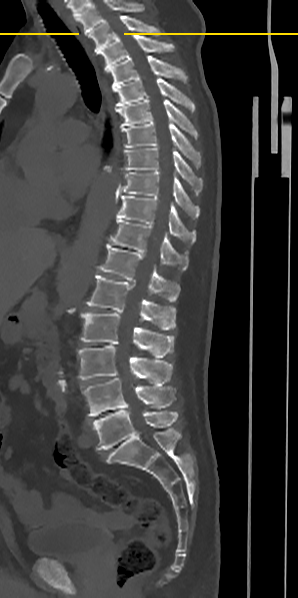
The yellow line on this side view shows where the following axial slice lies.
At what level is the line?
The line crosses the T2 vertebral body.
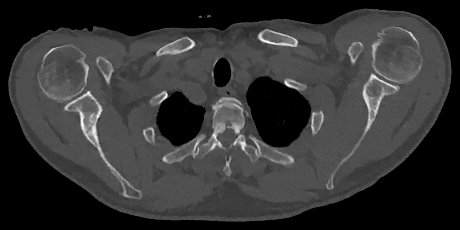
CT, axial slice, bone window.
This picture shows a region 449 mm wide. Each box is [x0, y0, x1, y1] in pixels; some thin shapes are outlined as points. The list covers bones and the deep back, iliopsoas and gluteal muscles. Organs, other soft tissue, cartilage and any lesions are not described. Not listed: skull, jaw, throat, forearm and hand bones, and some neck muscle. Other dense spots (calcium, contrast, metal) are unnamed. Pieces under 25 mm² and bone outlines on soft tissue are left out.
[{"structure": "part of T1", "location": "[218, 97, 239, 102]"}, {"structure": "T2", "location": "[212, 101, 244, 133] and [223, 157, 230, 174]"}, {"structure": "part of T3", "location": "[194, 132, 220, 159] and [234, 134, 257, 160]"}, {"structure": "left rib 1", "location": "[285, 80, 305, 90]"}, {"structure": "left rib 2", "location": "[311, 111, 322, 134]"}, {"structure": "left rib 3", "location": "outline 245,133 252,134 259,142 273,147 281,154 290,155 293,162 274,162 259,155 258,149"}, {"structure": "right rib 1", "location": "[149, 91, 167, 105]"}, {"structure": "right rib 2", "location": "[143, 127, 154, 143]"}, {"structure": "right rib 3", "location": "outline 207,129 209,135 201,140 192,153 180,160 164,164 165,155 197,139"}, {"structure": "left clavicle", "location": "[242, 30, 295, 46]"}, {"structure": "right clavicle", "location": "[159, 37, 203, 53]"}, {"structure": "left humerus", "location": "[370, 27, 421, 84]"}, {"structure": "right humerus", "location": "[38, 43, 89, 102]"}, {"structure": "left scapula", "location": "outline 371,71 397,83 400,89 383,100 360,147 338,168 334,187 328,188 333,172 355,150 365,133 368,106 364,88 and [351, 42, 361, 56]"}, {"structure": "right scapula", "location": "outline 86,88 100,106 94,123 97,144 106,161 139,192 139,198 127,198 120,180 84,136 78,117 61,108 61,103 68,102 and [98, 59, 111, 72]"}, {"structure": "left paraspinal muscles", "location": "[232, 152, 260, 177]"}, {"structure": "right paraspinal muscles", "location": "[191, 151, 222, 180]"}]